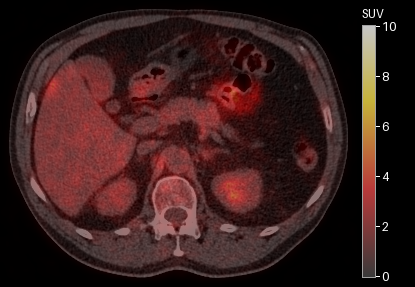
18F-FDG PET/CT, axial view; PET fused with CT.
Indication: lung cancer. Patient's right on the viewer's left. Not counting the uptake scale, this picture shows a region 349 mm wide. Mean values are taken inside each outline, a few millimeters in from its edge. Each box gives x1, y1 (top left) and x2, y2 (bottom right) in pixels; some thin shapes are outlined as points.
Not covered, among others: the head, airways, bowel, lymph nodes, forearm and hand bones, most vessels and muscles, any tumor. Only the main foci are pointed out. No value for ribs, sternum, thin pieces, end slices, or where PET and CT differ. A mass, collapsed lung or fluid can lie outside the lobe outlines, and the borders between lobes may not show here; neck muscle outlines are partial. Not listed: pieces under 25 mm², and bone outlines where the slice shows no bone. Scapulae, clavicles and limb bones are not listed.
Abdominal level.
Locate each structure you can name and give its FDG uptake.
Outlined structures:
- Left adrenal gland: x1=197 y1=144 x2=229 y2=160
- Right adrenal gland: x1=134 y1=152 x2=141 y2=160
- Gallbladder: x1=76 y1=57 x2=112 y2=101; SUVmean 1.9
- Left kidney: x1=213 y1=169 x2=262 y2=210; SUVmean 2.7
- Right kidney: x1=97 y1=177 x2=137 y2=214; SUVmean 2.3
- Liver: x1=34 y1=61 x2=141 y2=218; SUVmean 2.1
- Pancreas: x1=159 y1=98 x2=245 y2=143; SUVmean 2.0
- Spleen: x1=280 y1=211 x2=287 y2=214
- Stomach: x1=130 y1=61 x2=175 y2=93 and x1=172 y1=44 x2=191 y2=64; SUVmean 1.8
- Aorta: x1=167 y1=148 x2=187 y2=172; SUVmean 1.7
- Inferior vena cava: x1=138 y1=140 x2=158 y2=151
- Portal and splenic vein: x1=130 y1=115 x2=162 y2=131 and x1=213 y1=132 x2=220 y2=143; SUVmean 1.5
- Left deep back muscles: x1=188 y1=231 x2=258 y2=264; SUVmean 0.7
- Right deep back muscles: x1=97 y1=236 x2=171 y2=264; SUVmean 0.8
- Right psoas: x1=142 y1=206 x2=146 y2=214
- Vertebrae (parts of two levels): x1=150 y1=176 x2=199 y2=238 and x1=163 y1=224 x2=191 y2=255; SUVmean 2.1
- Right ribs: x1=26 y1=95 x2=34 y2=123 and x1=32 y1=179 x2=46 y2=202 and x1=77 y1=229 x2=91 y2=238 and x1=116 y1=229 x2=129 y2=234
- Left ribs: x1=323 y1=107 x2=331 y2=131 and x1=306 y1=187 x2=322 y2=206 and x1=220 y1=224 x2=235 y2=231 and x1=260 y1=227 x2=277 y2=235
Increased uptake in or close to the left kidney lies at x1=230 y1=192 x2=238 y2=198; peak SUV 4.6 in this picture.